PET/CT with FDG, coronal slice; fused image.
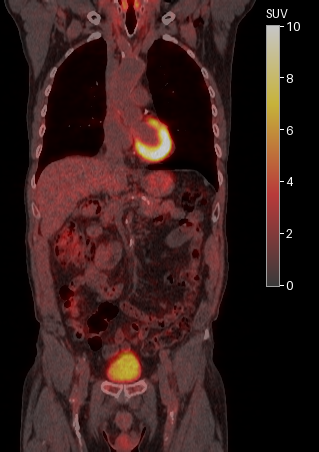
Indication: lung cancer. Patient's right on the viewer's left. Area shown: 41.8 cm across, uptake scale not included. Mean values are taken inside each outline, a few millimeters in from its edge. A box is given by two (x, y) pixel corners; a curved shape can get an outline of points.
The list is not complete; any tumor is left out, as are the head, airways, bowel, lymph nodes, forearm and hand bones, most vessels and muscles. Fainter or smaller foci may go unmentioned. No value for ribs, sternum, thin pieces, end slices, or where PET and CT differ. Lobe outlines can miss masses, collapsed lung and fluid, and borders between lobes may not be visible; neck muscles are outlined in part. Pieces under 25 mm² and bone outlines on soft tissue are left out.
The plane lies in the middle of the trunk.
| Structure | Location | Uptake |
|---|---|---|
| bladder | (107, 354)-(140, 382) | SUV up to 7.3 here |
| gallbladder | (72, 210)-(77, 215) | - |
| liver | (37, 158)-(129, 237) | mean SUV 1.9 |
| lower lobe of the left lung | outline (204, 146) (212, 146) (214, 148) (216, 188) (204, 173) (195, 168) (166, 168) (165, 170) (151, 170) (149, 168) (164, 165) (168, 162) (168, 159) (180, 161) (196, 148) (203, 148) | mean SUV 0.2 |
| lower lobe of the right lung | outline (68, 139) (98, 147) (94, 155) (78, 155) (77, 153) (76, 155) (66, 155) (65, 157) (51, 160) (44, 165) (36, 179) (35, 176) (40, 159) (55, 144) | mean SUV 0.4 |
| middle lobe of the right lung | (39, 107)-(104, 160) | mean SUV 0.4 |
| upper lobe of the left lung | (147, 41)-(212, 160) | mean SUV 0.4 |
| upper lobe of the right lung | (46, 39)-(106, 113) | mean SUV 0.4 |
| pancreas | (101, 197)-(125, 222) and (138, 195)-(159, 213) and (126, 193)-(129, 196) | mean SUV 1.7 |
| stomach with its contents | (139, 171)-(173, 196) | mean SUV 2.5 |
| left lobe of the thyroid | (137, 17)-(142, 29) | - |
| right lobe of the thyroid | (118, 17)-(124, 29) | - |
| heart muscle | outline (148, 120) (159, 120) (169, 129) (172, 141) (171, 151) (160, 162) (146, 162) (139, 157) (135, 149) (135, 137) (142, 151) (149, 156) (157, 156) (165, 147) (165, 137) (162, 129) (147, 123) | mean SUV 8.1 |
| right atrium | (102, 111)-(132, 151) | mean SUV 1.4 |
| left ventricle | (132, 122)-(164, 155) | mean SUV 4.0 |
| aorta | (112, 56)-(144, 123) | mean SUV 1.4 |
| left external iliac or femoral artery | (159, 351)-(171, 378) | mean SUV 1.2 |
| right external iliac or femoral artery | (76, 354)-(85, 374) | - |
| right femoral artery | (71, 383)-(77, 398) | - |
| left external iliac or femoral vein | (158, 364)-(169, 397) | mean SUV 1.0 |
| right external iliac or femoral vein | (78, 364)-(89, 395) | mean SUV 1.1 |
| IVC | (104, 148)-(122, 168) | mean SUV 1.2 |
| portal or splenic vein | (130, 203)-(137, 205) and (92, 191)-(98, 194) | - |
| pulmonary artery | (131, 88)-(148, 106) | mean SUV 1.4 |
| left iliopsoas muscle | (172, 336)-(198, 391) | mean SUV 0.7 |
| right iliopsoas muscle | (48, 339)-(75, 391) | mean SUV 0.7 |
| left pubis | (123, 381)-(146, 398) | mean SUV 1.7 |
| left iliac bone | (204, 330)-(208, 338) | - |
| right pubis | (101, 381)-(122, 398) | mean SUV 1.9 |
| left clavicle | (162, 11)-(173, 23) | mean SUV 0.6 |
| right clavicle | (87, 11)-(99, 23) | mean SUV 0.7 |
| right ribs | (87, 34)-(100, 42) and (65, 49)-(72, 57) and (50, 68)-(56, 78) and (45, 86)-(50, 95) and (41, 107)-(45, 115) and (40, 126)-(44, 136) and (36, 146)-(40, 157) and (31, 174)-(34, 187) and (31, 203)-(39, 217) | - |
| left ribs | (163, 36)-(176, 42) and (187, 51)-(193, 57) and (201, 68)-(207, 78) and (209, 88)-(214, 97) and (212, 105)-(215, 115) and (212, 126)-(217, 136) and (215, 144)-(220, 157) and (217, 171)-(221, 185) and (212, 203)-(218, 220) | - |
Focal uptake in the lower neck, near the midline, at (120, 0)-(140, 10): SUV up to 5.6 here. There is a focus of increased uptake in the lower neck or upper chest, right of the midline, next to the right lobe of the thyroid (SUV up to 3.2 here), at (113, 17)-(119, 25). A focus of increased uptake lies in the lower neck, left of the midline, at (148, 0)-(154, 1); SUV up to 2.8 here. There is a focus of increased uptake in the lower neck or upper chest, left of the midline, next to the left lobe of the thyroid (SUV up to 2.6 here), at (141, 24)-(144, 27).